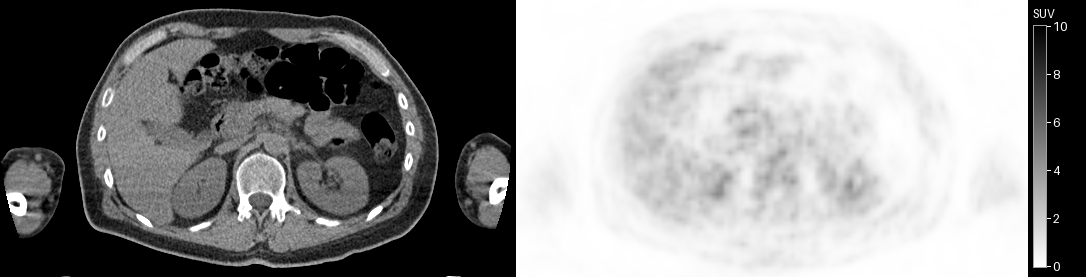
18F-FDG PET/CT, axial view; left: CT; right: PET, darker meaning more uptake.
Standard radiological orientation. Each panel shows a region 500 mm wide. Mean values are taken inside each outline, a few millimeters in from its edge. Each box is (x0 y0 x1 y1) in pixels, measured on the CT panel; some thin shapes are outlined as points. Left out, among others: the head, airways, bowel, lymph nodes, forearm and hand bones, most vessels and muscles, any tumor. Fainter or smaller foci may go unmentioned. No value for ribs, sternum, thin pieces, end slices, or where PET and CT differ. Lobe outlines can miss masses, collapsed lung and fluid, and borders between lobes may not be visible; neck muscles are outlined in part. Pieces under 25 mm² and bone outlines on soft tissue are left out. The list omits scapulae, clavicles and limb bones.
The slice passes through the abdomen.
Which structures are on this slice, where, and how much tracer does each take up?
The left adrenal gland is at (294 142 313 152). The gallbladder is at (143 120 190 145), SUVmean 0.9. The left kidney is at (297 157 368 213), SUVmean 2.1. The right kidney is at (172 157 225 218), SUVmean 2.4. Liver, (107 39 214 224), SUVmean 2.0. Pancreas, (229 97 303 132), SUVmean 1.6. The aorta is at (263 133 287 153), SUVmean 2.0. The inferior vena cava is at (220 134 245 150). Portal and splenic vein at (277 113 290 118). Left deep back muscles (268 214 330 249): SUVmean 0.7. The right deep back muscles are at (197 217 256 247), SUVmean 0.7. Right psoas at (231 189 234 196). The vertebra is at (237 154 299 221), SUVmean 2.6. Right ribs: (103 88 113 105) and (98 126 105 139) and (104 169 111 185) and (137 214 151 225) and (189 222 210 230). Left ribs: (398 93 407 107) and (406 122 413 133) and (405 153 411 168) and (368 206 382 219) and (317 219 340 225).
On PET there is increased uptake at (197 184 206 196), in or next to the right kidney (peak SUV 4.5 in this picture).